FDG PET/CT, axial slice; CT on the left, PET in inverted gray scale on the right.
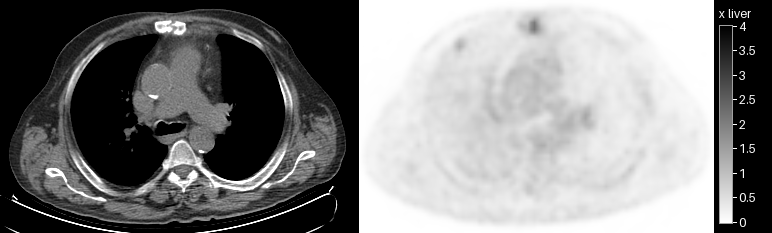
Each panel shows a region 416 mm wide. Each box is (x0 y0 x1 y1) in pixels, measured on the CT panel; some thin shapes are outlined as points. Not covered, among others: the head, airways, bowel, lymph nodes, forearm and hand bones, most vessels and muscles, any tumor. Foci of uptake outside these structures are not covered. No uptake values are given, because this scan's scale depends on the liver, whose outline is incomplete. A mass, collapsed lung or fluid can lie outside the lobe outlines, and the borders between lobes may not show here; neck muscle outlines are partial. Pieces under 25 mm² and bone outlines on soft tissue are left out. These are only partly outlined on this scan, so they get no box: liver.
The slice passes through the chest.
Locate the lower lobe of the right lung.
At (147 161 161 177).
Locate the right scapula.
Outline 50,167 59,169 72,188 92,197 102,197 104,200 88,197 74,191 66,184 60,175 49,175 46,170.
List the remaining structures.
Left scapula: outline 304,151 313,151 314,154 299,160 292,172 283,180 267,187 262,187 262,185 266,183 274,183 287,175 294,167 299,155
Pulmonary artery: (155 46 223 130)
Left paraspinal muscles: (188 182 216 201)
Right paraspinal muscles: (152 184 179 202)
Upper lobe of the left lung: (217 34 284 155)
Aorta: (141 65 171 96) and (189 126 215 152)
Lower lobe of the left lung: (204 137 268 179)
Upper lobe of the right lung: (71 34 166 184)
Right ribs: outline 95,49 97,50 83,68 71,93 66,96 76,69 and outline 77,160 80,160 101,181 103,186 109,191 108,193 97,187 84,175 76,163 and (163 162 167 171)
Left ribs: (241 35 260 47) and (279 77 291 109) and outline 281,154 282,157 273,171 249,189 215,186 197,166 199,162 215,176 239,182 254,177 276,155
Sternum: (154 21 185 34)
Vertebrae (parts of two levels): (168 140 196 167) and (188 171 195 177) and (170 173 177 177) and (168 174 196 190)